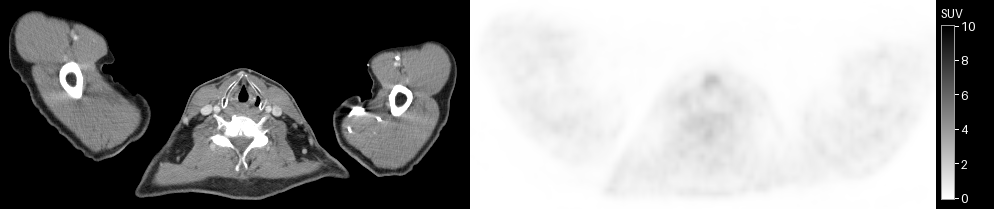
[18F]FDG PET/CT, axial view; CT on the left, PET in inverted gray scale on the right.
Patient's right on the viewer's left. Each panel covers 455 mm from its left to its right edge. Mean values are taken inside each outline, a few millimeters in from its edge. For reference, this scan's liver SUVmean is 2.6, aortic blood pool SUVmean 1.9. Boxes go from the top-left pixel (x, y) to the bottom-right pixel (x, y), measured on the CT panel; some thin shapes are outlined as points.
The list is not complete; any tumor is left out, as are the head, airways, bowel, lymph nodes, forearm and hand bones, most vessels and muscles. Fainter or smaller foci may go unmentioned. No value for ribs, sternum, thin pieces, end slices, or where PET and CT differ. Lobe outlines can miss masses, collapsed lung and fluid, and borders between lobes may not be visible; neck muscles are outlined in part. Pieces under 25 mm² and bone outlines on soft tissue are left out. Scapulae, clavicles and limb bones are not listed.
Lower neck.
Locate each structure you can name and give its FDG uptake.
Anatomy and uptake:
Left deep back muscles (part): (250, 152) to (269, 171); SUVmean 0.9
Right deep back muscles (part): (208, 155) to (232, 172); SUVmean 0.8
Cervical vertebrae (parts of two levels): outline (216, 116) (225, 122) (230, 122) (233, 116) (241, 116) (256, 124) (264, 118) (258, 131) (267, 130) (264, 133) (267, 141) (249, 148) (243, 159) (246, 166) (241, 156) (254, 136) (228, 134) (224, 124) (217, 127) and (211, 135) to (230, 146); SUVmean 1.7